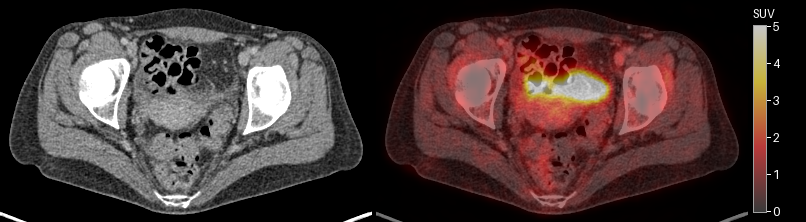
18F-FDG PET/CT, axial view; CT on the left, PET fused with CT on the right.
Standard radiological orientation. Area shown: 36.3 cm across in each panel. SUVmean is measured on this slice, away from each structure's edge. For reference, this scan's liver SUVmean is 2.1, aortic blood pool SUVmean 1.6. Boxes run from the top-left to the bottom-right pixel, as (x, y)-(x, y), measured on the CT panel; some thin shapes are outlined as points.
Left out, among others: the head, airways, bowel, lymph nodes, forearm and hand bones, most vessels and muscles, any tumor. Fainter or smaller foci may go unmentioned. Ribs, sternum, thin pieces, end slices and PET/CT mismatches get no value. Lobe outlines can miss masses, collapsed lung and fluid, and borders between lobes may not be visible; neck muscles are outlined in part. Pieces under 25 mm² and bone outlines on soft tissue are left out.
Pelvic level.
[{"structure": "left external iliac or femoral artery", "location": "(249, 46)-(258, 53)"}, {"structure": "right external iliac or femoral artery", "location": "(120, 37)-(127, 44)"}, {"structure": "left external iliac or femoral vein", "location": "(239, 51)-(250, 64)"}, {"structure": "right external iliac or femoral vein", "location": "(126, 42)-(136, 56)"}, {"structure": "left gluteus maximus", "location": "outline (325, 123) (330, 126) (331, 142) (316, 158) (265, 165) (222, 190) (209, 190) (212, 177) (237, 157) (260, 146) (304, 139)", "uptake": "mean SUV 0.5"}, {"structure": "right gluteus maximus", "location": "outline (43, 114) (58, 125) (101, 140) (127, 157) (150, 183) (151, 195) (143, 195) (93, 162) (49, 151) (38, 133)", "uptake": "mean SUV 0.6"}, {"structure": "left gluteus medius", "location": "(291, 75)-(325, 136)", "uptake": "mean SUV 0.8"}, {"structure": "right gluteus medius", "location": "(42, 63)-(64, 119)", "uptake": "mean SUV 0.8"}, {"structure": "left gluteus minimus", "location": "outline (305, 68) (311, 71) (305, 110) (295, 124) (280, 127) (299, 94)", "uptake": "mean SUV 0.7"}, {"structure": "right gluteus minimus", "location": "(58, 75)-(85, 113)", "uptake": "mean SUV 0.7"}, {"structure": "left iliopsoas muscle", "location": "(252, 42)-(293, 65)", "uptake": "mean SUV 0.8"}, {"structure": "right iliopsoas muscle", "location": "(91, 31)-(121, 56)", "uptake": "mean SUV 0.8"}, {"structure": "left iliac bone and acetabulum", "location": "(243, 66)-(290, 134)", "uptake": "mean SUV 1.0"}, {"structure": "right iliac bone and acetabulum", "location": "(83, 59)-(130, 128)", "uptake": "mean SUV 1.0"}, {"structure": "coccyx or lowest sacrum", "location": "(157, 194)-(198, 205)"}, {"structure": "right femur", "location": "(80, 64)-(113, 97)", "uptake": "mean SUV 0.5"}]
Further areas of uptake in the abdomen or pelvis: (151, 73)-(230, 100); peak above the display maximum of SUV 5.